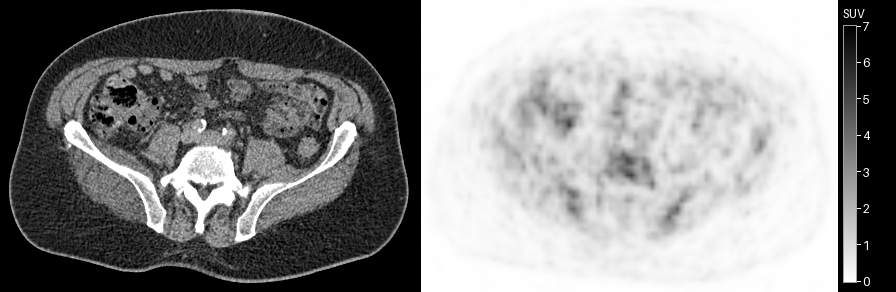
PET/CT with FDG, axial view; CT on the left, PET in inverted gray scale on the right.
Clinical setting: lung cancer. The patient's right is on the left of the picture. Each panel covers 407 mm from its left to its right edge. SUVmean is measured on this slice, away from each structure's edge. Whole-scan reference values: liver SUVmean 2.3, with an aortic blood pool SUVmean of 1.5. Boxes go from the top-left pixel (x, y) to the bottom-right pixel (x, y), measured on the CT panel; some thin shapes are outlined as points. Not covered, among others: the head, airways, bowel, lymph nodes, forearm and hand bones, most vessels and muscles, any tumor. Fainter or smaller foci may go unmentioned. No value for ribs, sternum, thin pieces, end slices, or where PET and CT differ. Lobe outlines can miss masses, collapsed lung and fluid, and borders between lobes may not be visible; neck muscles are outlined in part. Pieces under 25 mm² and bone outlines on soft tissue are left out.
Pelvic level.
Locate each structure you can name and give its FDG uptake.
[{"structure": "left common iliac artery", "location": "(223, 126) to (236, 139)"}, {"structure": "right iliac artery", "location": "(192, 118) to (205, 131)"}, {"structure": "left common iliac vein", "location": "(198, 131) to (231, 147)", "uptake": "mean SUV 1.8, below the liver"}, {"structure": "right common iliac vein", "location": "(180, 126) to (196, 144)", "uptake": "mean SUV 1.4, below the liver"}, {"structure": "left paraspinal muscles", "location": "(207, 210) to (233, 245)", "uptake": "mean SUV 0.8"}, {"structure": "right paraspinal muscles", "location": "(167, 201) to (194, 239)", "uptake": "mean SUV 0.9"}, {"structure": "left gluteus medius", "location": "outline (351, 148) (356, 152) (353, 172) (333, 199) (272, 227) (261, 225) (264, 210) (280, 194) (321, 175)", "uptake": "mean SUV 0.9"}, {"structure": "right gluteus medius", "location": "(68, 150) to (142, 218)", "uptake": "mean SUV 1.2"}, {"structure": "left iliopsoas muscle", "location": "(243, 140) to (326, 182)", "uptake": "mean SUV 1.1"}, {"structure": "right psoas muscle", "location": "(146, 125) to (179, 163)", "uptake": "mean SUV 1.1"}, {"structure": "right iliacus muscle", "location": "(97, 141) to (146, 170)", "uptake": "mean SUV 1.6"}, {"structure": "left iliac bone", "location": "outline (346, 120) (353, 123) (356, 131) (342, 157) (305, 181) (274, 194) (260, 209) (254, 223) (254, 234) (237, 241) (238, 219) (257, 189) (274, 183) (294, 182) (316, 169) (331, 150) (335, 129)", "uptake": "mean SUV 2.3"}, {"structure": "right iliac bone", "location": "outline (70, 120) (79, 122) (101, 154) (148, 177) (165, 209) (162, 231) (147, 225) (143, 200) (125, 176) (67, 139) (64, 126)", "uptake": "mean SUV 2.2"}, {"structure": "sacrum", "location": "(238, 186) to (250, 198)"}, {"structure": "vertebra", "location": "(161, 148) to (240, 231)", "uptake": "mean SUV 3.0"}]